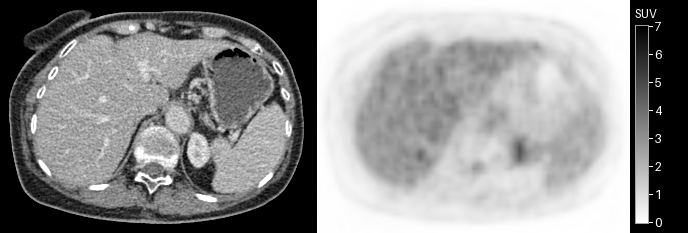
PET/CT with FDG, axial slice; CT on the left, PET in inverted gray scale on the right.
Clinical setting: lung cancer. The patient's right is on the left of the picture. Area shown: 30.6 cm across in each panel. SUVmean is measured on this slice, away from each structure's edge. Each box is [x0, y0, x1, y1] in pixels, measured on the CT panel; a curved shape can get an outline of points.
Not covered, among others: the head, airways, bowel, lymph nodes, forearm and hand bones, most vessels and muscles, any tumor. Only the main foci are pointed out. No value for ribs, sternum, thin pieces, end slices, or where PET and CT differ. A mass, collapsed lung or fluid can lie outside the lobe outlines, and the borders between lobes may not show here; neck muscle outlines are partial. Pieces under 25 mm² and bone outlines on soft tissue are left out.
The slice passes through the abdomen.
| Structure | Location | Uptake |
|---|---|---|
| left kidney | [187, 133, 209, 167] | SUVmean 3.2 |
| liver | [36, 33, 234, 184] | SUVmean 2.8 |
| spleen | [212, 102, 285, 192] | SUVmean 2.1 |
| stomach | [202, 45, 272, 130] | SUVmean 1.3 |
| aorta | [165, 106, 191, 133] | SUVmean 2.5 |
| inferior vena cava | [135, 102, 155, 119] | - |
| portal and splenic vein | [138, 62, 152, 79] | - |
| left deep back muscles | [156, 188, 206, 213] | SUVmean 1.1 |
| right deep back muscles | [92, 183, 144, 206] | SUVmean 1.0 |
| vertebra | [135, 146, 177, 167] and [135, 173, 171, 192] | - |
| right ribs | [59, 40, 75, 56] and [48, 68, 57, 78] and [38, 86, 44, 98] and [32, 116, 35, 132] and [39, 160, 51, 175] and [92, 183, 108, 189] | - |
| left ribs | [255, 43, 261, 50] and [273, 62, 281, 75] and [281, 88, 289, 99] and [286, 120, 291, 136] and [259, 173, 271, 186] and [196, 194, 215, 201] | - |
On PET there is increased uptake at [200, 143, 206, 159], in or next to the left kidney (peak SUV 4.7 in this picture).